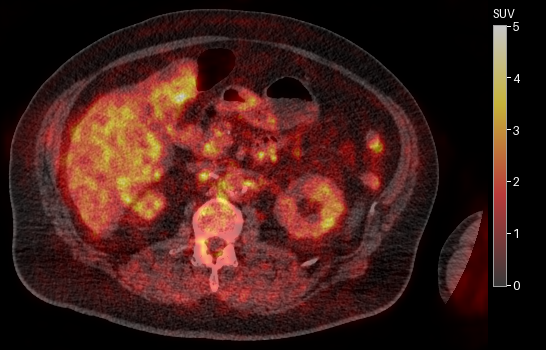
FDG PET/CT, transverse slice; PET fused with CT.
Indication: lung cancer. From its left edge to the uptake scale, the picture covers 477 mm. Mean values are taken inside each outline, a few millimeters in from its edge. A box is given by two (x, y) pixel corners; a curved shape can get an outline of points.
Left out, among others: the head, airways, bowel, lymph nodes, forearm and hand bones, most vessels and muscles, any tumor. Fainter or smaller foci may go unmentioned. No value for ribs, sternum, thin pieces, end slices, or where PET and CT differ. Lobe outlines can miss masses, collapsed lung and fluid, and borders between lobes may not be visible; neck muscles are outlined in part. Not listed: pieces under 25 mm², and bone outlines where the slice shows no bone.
The slice passes through the abdomen.
Gallbladder (148, 100)-(175, 131): SUVmean about 2.2, similar to the liver. The left kidney is at (274, 174)-(343, 238), SUVmean about 2.1, similar to the liver. The right kidney is at (136, 189)-(166, 219), SUVmean about 2.6, similar to the liver. Liver, (67, 57)-(195, 236), SUVmean about 2.4 outside the focus. Pancreas, (196, 122)-(229, 158), SUVmean about 2.1, similar to the liver. Spleen: (347, 203)-(363, 231). The stomach is at (217, 75)-(318, 128), SUVmean about 0.9, well below the liver. Aorta, (222, 172)-(244, 195), SUVmean about 2.0, below the liver. Inferior vena cava: (196, 162)-(218, 173). Left deep back muscles (222, 259)-(299, 310): SUVmean about 1.1. Right deep back muscles, (130, 257)-(206, 301), SUVmean about 1.0. Left psoas, (244, 206)-(256, 244), SUVmean about 0.8. Right psoas at (177, 209)-(189, 241). The vertebrae (parts of two levels) are at (170, 199)-(241, 264) and (224, 245)-(236, 265) and outline (204, 254) (210, 256) (210, 264) (213, 266) (217, 264) (217, 259) (222, 254) (227, 257) (227, 264) (222, 264) (216, 268) (218, 285) (215, 290) (211, 288) (210, 284) (213, 266) (206, 262) (199, 264) (200, 257), SUVmean about 2.2. Left rib at (304, 257)-(318, 264).
A focus of increased uptake lies in the liver, at (175, 93)-(186, 101); peak SUV 4.9 in this picture.